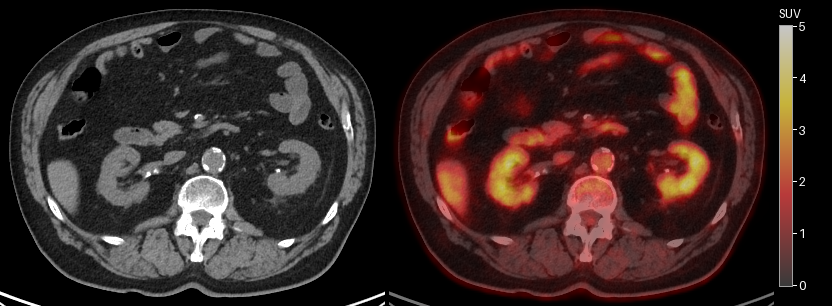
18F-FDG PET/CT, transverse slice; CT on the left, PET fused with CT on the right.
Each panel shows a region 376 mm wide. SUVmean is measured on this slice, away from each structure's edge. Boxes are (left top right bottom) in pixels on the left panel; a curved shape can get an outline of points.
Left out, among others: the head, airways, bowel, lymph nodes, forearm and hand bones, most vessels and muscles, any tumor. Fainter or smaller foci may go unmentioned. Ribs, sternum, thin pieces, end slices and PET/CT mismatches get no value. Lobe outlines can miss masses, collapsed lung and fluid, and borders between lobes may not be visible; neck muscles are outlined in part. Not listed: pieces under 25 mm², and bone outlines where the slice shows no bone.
Abdominal level.
| Structure | Location | Uptake |
|---|---|---|
| left kidney | (267 140 320 195) | SUVmean 3.2 |
| right kidney | (97 146 149 205) | SUVmean 3.0 |
| liver | (47 160 78 212) | SUVmean 2.3 |
| pancreas | (153 121 181 142) | SUVmean 1.6 |
| aorta | (202 147 224 171) | SUVmean 2.1 |
| inferior vena cava | (164 150 184 163) | - |
| left deep back muscles | (206 233 278 276) | SUVmean 0.7 |
| right deep back muscles | (113 231 188 274) | SUVmean 0.6 |
| right psoas | (170 202 175 212) | - |
| vertebrae (parts of two levels) | (175 176 226 238) and outline 188,225 195,229 198,236 209,227 214,233 213,237 207,237 199,246 201,260 191,259 196,243 190,235 184,233 | SUVmean 1.7 |
| right ribs | (48 199 61 218) and (103 236 121 243) | - |
| left ribs | (344 117 352 139) and (324 203 336 222) and (279 239 293 246) | - |
On PET there is increased uptake at (117 161 121 166), in or next to the right kidney (peak SUV 4.2 in this picture).